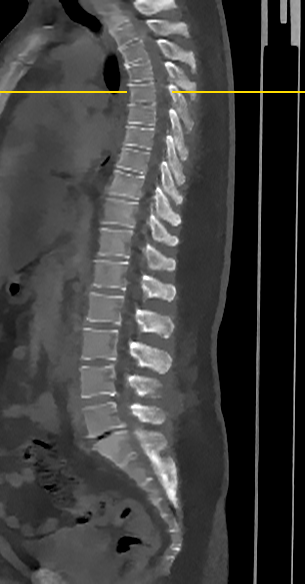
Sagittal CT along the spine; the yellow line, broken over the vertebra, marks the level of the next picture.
The line crosses the T6 vertebral body.
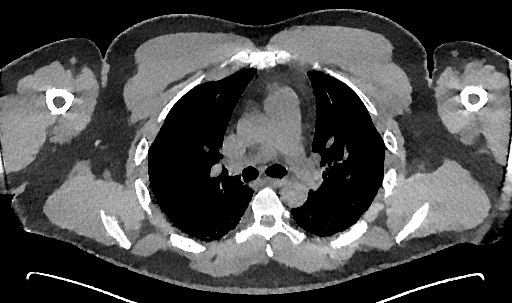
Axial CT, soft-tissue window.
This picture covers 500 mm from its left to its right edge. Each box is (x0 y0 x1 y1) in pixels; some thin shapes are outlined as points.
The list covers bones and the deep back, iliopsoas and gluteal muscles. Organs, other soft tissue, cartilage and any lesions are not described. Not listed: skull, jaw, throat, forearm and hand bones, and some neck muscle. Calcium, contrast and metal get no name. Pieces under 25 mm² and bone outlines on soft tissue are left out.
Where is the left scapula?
Outline 425,204 427,204 426,216 420,225 398,242 396,237.
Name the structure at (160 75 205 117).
Right 3rd rib.
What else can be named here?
Part of T5: (267 246 272 256)
Left 5th rib: (385 167 396 194)
Right 4th rib: (135 136 146 163)
Left 6th rib: outline 365,220 367,220 367,228 356,239 345,245 338,245 337,243 332,245 341,236 350,232
Right humerus: (44 88 72 113)
Right scapula: outline 103,212 117,224 123,236 128,240 128,248 124,248 107,231 101,216
Left deep back muscles: (274 236 311 262)
Right 5th rib: (135 178 148 211)
T6 vertebra: (247 189 300 242)
Right 6th rib: (169 232 202 251)
Sternum: (248 50 278 66)
Left 3rd rib: (325 68 374 112)
Left humerus: (461 85 487 110)
Left 4th rib: (385 130 396 151)
Right deep back muscles: (221 236 263 262)